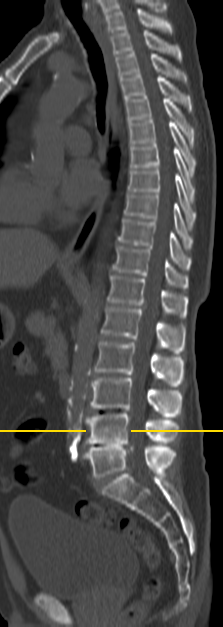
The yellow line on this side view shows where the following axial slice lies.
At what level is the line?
The slice is at L4.
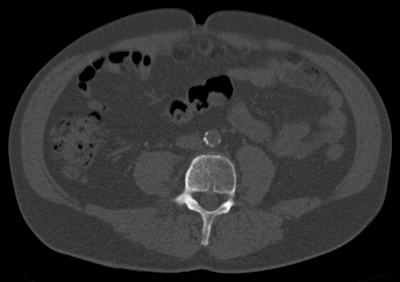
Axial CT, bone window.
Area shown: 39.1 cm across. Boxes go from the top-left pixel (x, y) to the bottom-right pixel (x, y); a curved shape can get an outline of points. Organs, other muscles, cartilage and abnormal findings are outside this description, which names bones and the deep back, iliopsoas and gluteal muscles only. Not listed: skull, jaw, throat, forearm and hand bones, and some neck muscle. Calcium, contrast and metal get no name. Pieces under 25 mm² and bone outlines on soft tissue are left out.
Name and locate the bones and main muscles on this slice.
Structures:
L4 vertebra: (176, 155) to (235, 245)
Left deep back muscles: (214, 212) to (279, 255)
Right deep back muscles: (129, 209) to (199, 254)
Left psoas: (237, 146) to (272, 200)
Right psoas: (136, 152) to (175, 194)